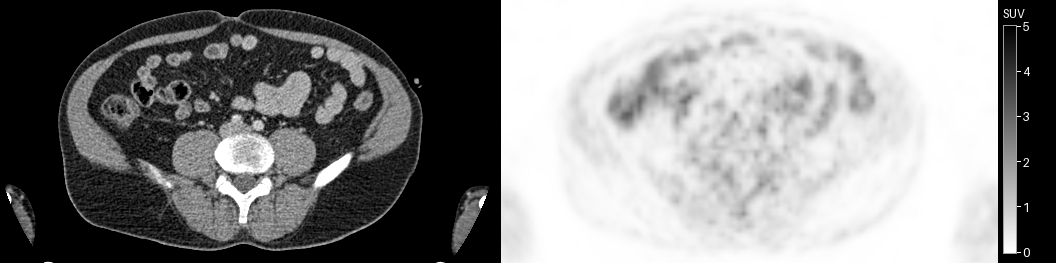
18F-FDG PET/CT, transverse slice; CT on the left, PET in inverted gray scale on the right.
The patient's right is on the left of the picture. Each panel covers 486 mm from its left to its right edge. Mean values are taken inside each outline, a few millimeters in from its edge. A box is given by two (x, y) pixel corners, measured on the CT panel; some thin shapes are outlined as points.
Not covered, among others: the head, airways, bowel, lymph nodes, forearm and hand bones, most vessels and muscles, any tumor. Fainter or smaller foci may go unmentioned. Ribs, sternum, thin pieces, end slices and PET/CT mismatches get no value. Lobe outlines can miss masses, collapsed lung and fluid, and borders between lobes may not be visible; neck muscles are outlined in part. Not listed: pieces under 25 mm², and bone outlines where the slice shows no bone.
Lower abdomen, at the iliac crests.
The left common iliac artery is at (252, 120)-(264, 130). Right common iliac artery at (231, 114)-(242, 124). The left common iliac vein is at (235, 123)-(250, 131). The right common iliac vein is at (220, 123)-(233, 136). Left deep back muscles, (252, 188)-(313, 238), SUVmean 0.6. Right deep back muscles (175, 189)-(236, 236): SUVmean 0.7. The left psoas is at (272, 129)-(313, 171), SUVmean 0.7. The right psoas is at (174, 131)-(216, 174), SUVmean 0.9. The left ilium is at outline (348, 152) (351, 152) (350, 161) (335, 178) (321, 187) (314, 188) (319, 172). Right ilium at (142, 162)-(171, 187). Vertebrae (parts of two levels) (215, 139)-(248, 171) and (259, 140)-(273, 170) and (217, 175)-(224, 185) and (263, 179)-(271, 187) and outline (226, 182) (240, 194) (247, 194) (259, 185) (268, 189) (264, 195) (255, 196) (251, 200) (244, 222) (239, 219) (239, 203) (219, 190): SUVmean 1.3.